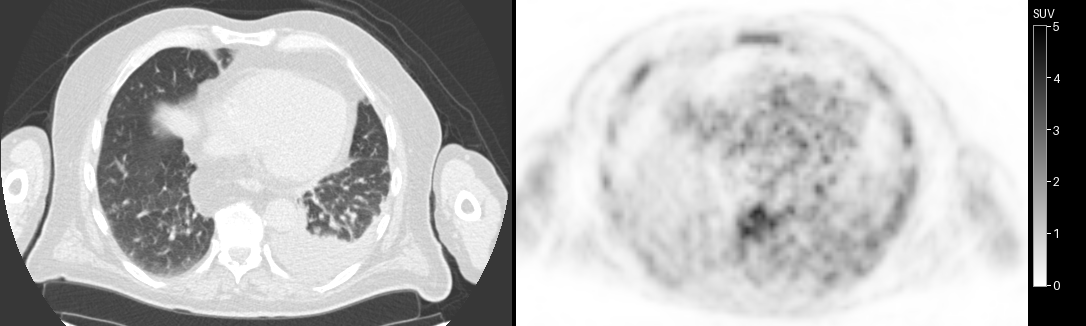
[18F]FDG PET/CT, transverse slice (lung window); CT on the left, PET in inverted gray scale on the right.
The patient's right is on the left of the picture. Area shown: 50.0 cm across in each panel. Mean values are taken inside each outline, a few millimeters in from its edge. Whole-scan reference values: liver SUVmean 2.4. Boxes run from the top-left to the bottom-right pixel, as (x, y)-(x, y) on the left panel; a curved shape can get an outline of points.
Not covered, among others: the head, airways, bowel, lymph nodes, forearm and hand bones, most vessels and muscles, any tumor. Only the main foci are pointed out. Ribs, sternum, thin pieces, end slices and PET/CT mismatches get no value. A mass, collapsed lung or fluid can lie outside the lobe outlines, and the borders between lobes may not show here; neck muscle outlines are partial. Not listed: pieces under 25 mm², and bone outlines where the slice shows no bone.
Lower chest and upper abdomen.
[{"structure": "liver", "location": "(169, 113)-(194, 132)"}, {"structure": "left lower lobe", "location": "(298, 159)-(390, 242)", "uptake": "SUVmean about 0.9, well below the liver"}, {"structure": "right lower lobe", "location": "(97, 116)-(214, 276)", "uptake": "SUVmean about 0.7, well below the liver"}, {"structure": "right middle lobe", "location": "(107, 48)-(233, 119)", "uptake": "SUVmean about 0.4, well below the liver"}, {"structure": "left upper lobe", "location": "(349, 97)-(388, 161)", "uptake": "SUVmean about 0.5, well below the liver"}, {"structure": "myocardium", "location": "outline (320, 87) (344, 97) (348, 110) (347, 133) (330, 166) (310, 178) (295, 179) (289, 173) (307, 167) (331, 146) (340, 122) (337, 102) (320, 96) (304, 104) (291, 126) (274, 140) (268, 152) (264, 149) (263, 137) (298, 96)", "uptake": "SUVmean about 1.2, below the liver"}, {"structure": "left atrium", "location": "(266, 156)-(287, 175)"}, {"structure": "right atrium", "location": "(204, 102)-(260, 156)", "uptake": "SUVmean about 1.5, below the liver"}, {"structure": "left ventricle", "location": "(269, 97)-(339, 172)", "uptake": "SUVmean about 1.5, below the liver"}, {"structure": "right ventricle", "location": "(229, 71)-(319, 138)", "uptake": "SUVmean about 1.5, below the liver"}, {"structure": "aorta", "location": "(266, 199)-(297, 232)", "uptake": "SUVmean about 1.6, below the liver"}, {"structure": "inferior vena cava", "location": "(206, 137)-(219, 155)"}, {"structure": "left deep back muscles", "location": "(243, 270)-(288, 296)", "uptake": "SUVmean about 0.8"}, {"structure": "right deep back muscles", "location": "(189, 268)-(231, 293)", "uptake": "SUVmean about 0.6"}, {"structure": "left humerus", "location": "(455, 190)-(480, 221)", "uptake": "SUVmean about 1.0"}, {"structure": "right humerus", "location": "(3, 169)-(27, 202)", "uptake": "SUVmean about 1.1"}, {"structure": "sternum", "location": "(219, 30)-(270, 45)"}, {"structure": "vertebrae (parts of two levels)", "location": "(218, 205)-(262, 261) and (220, 260)-(259, 281)", "uptake": "SUVmean about 2.8"}, {"structure": "right ribs", "location": "(112, 66)-(131, 93) and (93, 122)-(100, 148) and (85, 164)-(95, 189) and (94, 211)-(106, 233) and (199, 241)-(218, 271) and (124, 262)-(162, 287)"}, {"structure": "left ribs", "location": "(350, 63)-(373, 99) and (386, 117)-(394, 149) and (391, 170)-(400, 195) and (377, 215)-(388, 238) and (264, 245)-(287, 276) and (314, 265)-(357, 291)"}]